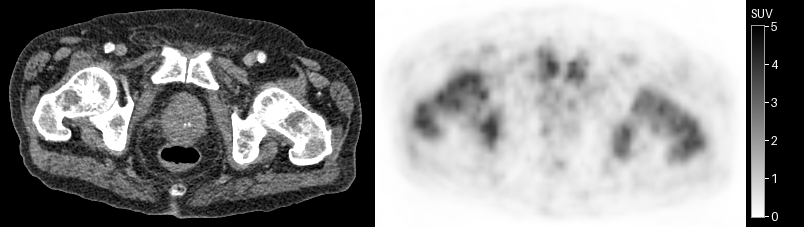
PET/CT with FDG, axial view; left: CT; right: PET, darker meaning more uptake.
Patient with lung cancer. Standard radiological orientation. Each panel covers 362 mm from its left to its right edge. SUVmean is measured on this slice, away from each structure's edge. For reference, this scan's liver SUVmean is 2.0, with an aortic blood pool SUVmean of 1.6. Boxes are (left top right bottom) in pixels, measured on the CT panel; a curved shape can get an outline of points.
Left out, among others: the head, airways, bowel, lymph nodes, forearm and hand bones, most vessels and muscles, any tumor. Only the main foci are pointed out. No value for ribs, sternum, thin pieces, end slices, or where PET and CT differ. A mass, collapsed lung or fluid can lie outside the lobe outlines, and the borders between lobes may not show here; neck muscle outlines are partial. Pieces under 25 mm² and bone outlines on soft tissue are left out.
Pelvis.
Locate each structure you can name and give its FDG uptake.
Left femoral artery at (257 53 266 62). Right femoral artery: (103 43 113 52). Left femoral vein at (243 53 255 65). Right femoral vein at (116 45 126 55). Left gluteus maximus (194 166 335 204): SUVmean 0.6. Right gluteus maximus outline 36,145 53,153 84,157 113,166 149,186 150,198 131,198 95,182 43,169 33,156: SUVmean 0.7. The left iliopsoas is at (287 74 309 101), SUVmean 0.8. Right iliopsoas, (71 51 95 65), SUVmean 0.9. The left ischium is at (231 113 266 164), SUVmean 2.3. Left pubic bone (187 53 218 88): SUVmean 2.8. Right acetabulum and ischium (91 96 133 150): SUVmean 2.7. Right pubic bone, (151 48 186 82), SUVmean 2.9. Coccyx or lowest sacrum: (171 185 182 195). The left femur is at (253 87 331 164), SUVmean 2.5. The right femur is at (33 67 116 140), SUVmean 2.8.